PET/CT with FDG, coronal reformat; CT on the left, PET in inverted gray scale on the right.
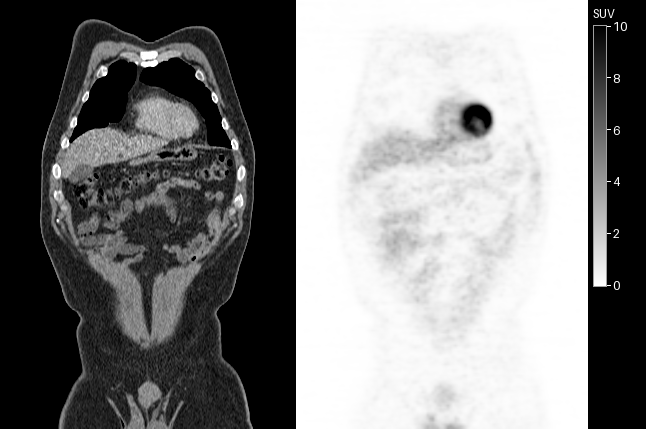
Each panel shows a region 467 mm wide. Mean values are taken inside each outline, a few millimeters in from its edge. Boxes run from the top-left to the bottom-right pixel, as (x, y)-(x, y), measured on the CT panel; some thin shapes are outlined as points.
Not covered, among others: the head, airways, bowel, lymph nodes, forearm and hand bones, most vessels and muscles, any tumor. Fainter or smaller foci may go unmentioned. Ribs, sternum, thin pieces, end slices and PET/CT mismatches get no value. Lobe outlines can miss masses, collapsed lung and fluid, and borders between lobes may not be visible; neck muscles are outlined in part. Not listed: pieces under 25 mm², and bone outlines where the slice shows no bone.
The plane lies in the front part of the trunk.
[{"structure": "gallbladder", "location": "(68, 165)-(92, 183)", "uptake": "SUVmean 1.6, below the liver"}, {"structure": "liver", "location": "(61, 129)-(167, 177)", "uptake": "SUVmean 2.5"}, {"structure": "right middle lobe", "location": "(71, 92)-(126, 140)", "uptake": "SUVmean 0.3, well below the liver"}, {"structure": "left upper lobe", "location": "outline (174, 58) (175, 60) (180, 60) (186, 66) (192, 67) (193, 78) (201, 82) (209, 92) (209, 98) (217, 109) (221, 128) (230, 147) (210, 145) (208, 143) (206, 120) (190, 100) (183, 96) (175, 95) (160, 85) (151, 85) (140, 80) (144, 69) (159, 66) (163, 62) (168, 62)", "uptake": "SUVmean 0.3, well below the liver"}, {"structure": "right upper lobe", "location": "(85, 62)-(134, 104)", "uptake": "SUVmean 0.3, well below the liver"}, {"structure": "stomach", "location": "(130, 146)-(197, 164)", "uptake": "SUVmean 1.2, below the liver"}, {"structure": "myocardium", "location": "(167, 103)-(198, 138)", "uptake": "above SUV 10, the top of the scale"}, {"structure": "left ventricle", "location": "(175, 109)-(193, 134)", "uptake": "SUVmean 9.4, well above the liver"}, {"structure": "right ventricle", "location": "(135, 92)-(176, 140)", "uptake": "SUVmean 2.6, similar to the liver"}, {"structure": "sternum", "location": "(140, 51)-(157, 65)"}, {"structure": "right ribs", "location": "(97, 67)-(106, 76) and (82, 92)-(87, 102) and (71, 118)-(76, 126) and (61, 139)-(68, 147) and (53, 163)-(59, 177)"}, {"structure": "left ribs", "location": "(194, 71)-(202, 80) and (212, 94)-(216, 102) and (222, 118)-(226, 128) and (231, 141)-(237, 149) and (238, 165)-(244, 179) and (235, 195)-(242, 205)"}]